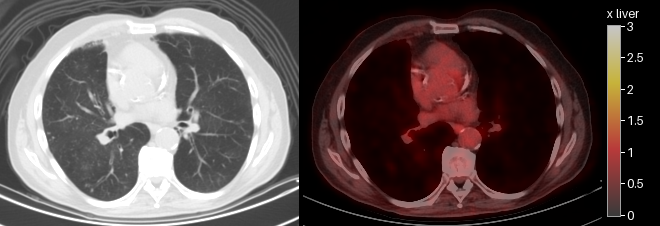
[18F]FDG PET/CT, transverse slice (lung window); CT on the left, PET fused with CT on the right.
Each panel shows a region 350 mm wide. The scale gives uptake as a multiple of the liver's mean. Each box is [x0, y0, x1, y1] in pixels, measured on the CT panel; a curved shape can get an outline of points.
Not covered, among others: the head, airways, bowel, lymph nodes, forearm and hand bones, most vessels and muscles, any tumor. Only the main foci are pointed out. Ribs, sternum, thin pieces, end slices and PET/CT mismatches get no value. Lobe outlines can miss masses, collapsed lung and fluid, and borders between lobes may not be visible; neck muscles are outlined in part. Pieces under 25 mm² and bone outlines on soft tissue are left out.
Thoracic level.
Anatomy and uptake:
Left lower lobe: [173, 104, 253, 192]; mean uptake 0.2 times the liver's
Right lower lobe: [49, 122, 149, 201]; mean uptake 0.2 times the liver's
Right middle lobe: [41, 43, 115, 147]; mean uptake 0.2 times the liver's
Left upper lobe: [153, 33, 250, 121]; mean uptake 0.1 times the liver's
Left atrium: [134, 101, 163, 117]
Right atrium: [104, 69, 121, 102]; mean uptake 0.8 times the liver's
Right ventricle: [121, 44, 161, 74]; mean uptake 0.7 times the liver's
Aorta: [121, 72, 152, 98] and [155, 127, 179, 147]; mean uptake 0.8 times the liver's
Pulmonary artery: [191, 125, 197, 130]
Left deep back muscles: [162, 193, 190, 206]; mean uptake 0.4 times the liver's
Right deep back muscles: [133, 194, 152, 208]
Left scapula: [253, 134, 272, 164]
Right scapula: [25, 150, 55, 178]
Sternum: [130, 23, 156, 33]
Vertebrae (parts of three levels): [143, 148, 170, 176] and [161, 181, 168, 188] and [144, 182, 153, 189] and [148, 189, 166, 201] and [153, 203, 160, 207]
Right ribs: [47, 49, 67, 75] and [35, 96, 40, 118] and [38, 131, 47, 151] and [51, 160, 66, 182] and outline 140,176 143,179 143,184 130,202 126,204 103,207 88,201 107,203 118,200 135,187
Left ribs: [224, 46, 242, 66] and [248, 79, 257, 97] and [254, 106, 260, 125] and [245, 138, 256, 169] and outline 172,173 178,183 192,192 199,194 219,192 220,194 212,198 190,197 172,184 169,179